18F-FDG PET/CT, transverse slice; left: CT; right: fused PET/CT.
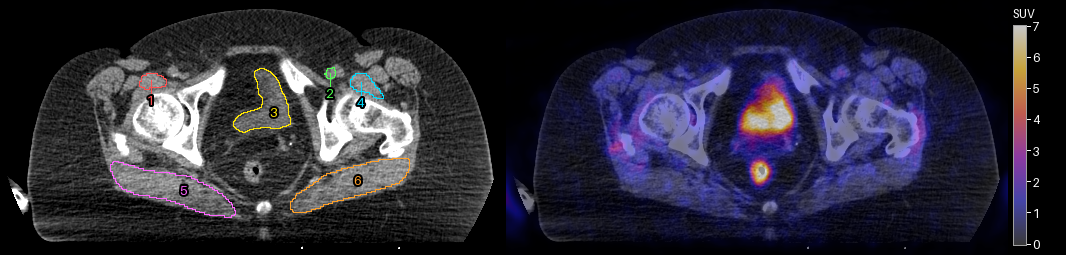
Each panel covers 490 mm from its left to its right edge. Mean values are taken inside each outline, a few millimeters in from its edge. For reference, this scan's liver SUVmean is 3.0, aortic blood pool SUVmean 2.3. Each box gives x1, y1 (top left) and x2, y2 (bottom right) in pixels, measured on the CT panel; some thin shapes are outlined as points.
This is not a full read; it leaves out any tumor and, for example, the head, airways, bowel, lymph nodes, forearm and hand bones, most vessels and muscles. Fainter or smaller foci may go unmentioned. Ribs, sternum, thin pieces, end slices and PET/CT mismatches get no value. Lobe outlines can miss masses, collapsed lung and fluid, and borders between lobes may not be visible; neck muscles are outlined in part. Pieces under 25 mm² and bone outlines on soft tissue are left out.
Pelvic level.
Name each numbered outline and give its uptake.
1: right iliopsoas, SUVmean about 0.9
2: left femoral vein
3: urinary bladder, peak over SUV 7, where the scale ends
4: left iliopsoas, SUVmean about 1.2
5: right gluteus maximus, SUVmean about 0.9
6: left gluteus maximus, SUVmean about 0.8
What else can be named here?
Left femoral artery: x1=335 y1=65 x2=343 y2=75
Right femoral artery: x1=167 y1=67 x2=178 y2=77
Right femoral vein: x1=179 y1=73 x2=188 y2=78
Left acetabulum and ischium: x1=318 y1=101 x2=351 y2=160; SUVmean about 0.7
Left superior pubic ramus: x1=279 y1=59 x2=311 y2=92; SUVmean about 1.4
Right acetabulum, superior pubic ramus and ischium: outline 219,68 225,68 220,91 203,95 197,102 195,146 202,163 196,166 162,144 164,139 180,132 190,120 189,108 179,100 178,92 205,81; SUVmean about 0.8
Coccyx or lowest sacrum: x1=256 y1=201 x2=271 y2=212
Left femur: x1=335 y1=93 x2=413 y2=157; SUVmean about 0.9
Right femur: x1=132 y1=93 x2=183 y2=141 and x1=114 y1=134 x2=132 y2=155; SUVmean about 0.9
Increased uptake in or close to the urinary bladder lies at x1=237 y1=90 x2=286 y2=132; peak over SUV 7, where the scale ends.
Further areas of uptake in the abdomen or pelvis: x1=247 y1=162 x2=262 y2=182; peak over SUV 7, where the scale ends.